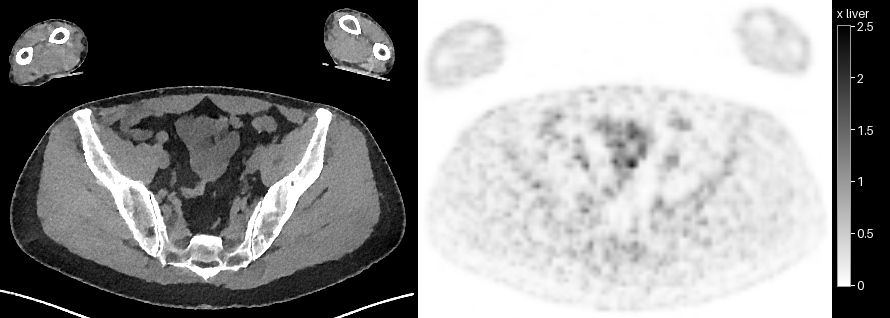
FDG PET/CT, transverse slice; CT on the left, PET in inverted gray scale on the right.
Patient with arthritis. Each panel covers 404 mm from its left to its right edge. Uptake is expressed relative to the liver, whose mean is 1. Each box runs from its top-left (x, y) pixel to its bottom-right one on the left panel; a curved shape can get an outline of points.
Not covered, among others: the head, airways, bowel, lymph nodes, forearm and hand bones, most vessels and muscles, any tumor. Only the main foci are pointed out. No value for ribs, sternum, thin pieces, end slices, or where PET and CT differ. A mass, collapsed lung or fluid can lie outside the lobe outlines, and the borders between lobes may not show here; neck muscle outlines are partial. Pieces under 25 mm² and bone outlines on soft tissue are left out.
The slice passes through the pelvis.
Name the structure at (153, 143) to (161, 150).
Right iliac artery.
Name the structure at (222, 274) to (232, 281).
Left deep back muscles.
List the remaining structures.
Left gluteus maximus: outline (370, 197) (375, 213) (369, 230) (360, 241) (263, 283) (248, 283) (245, 276) (260, 260) (287, 245) (321, 233); mean uptake 0.2 times the liver's
Right gluteus maximus: outline (45, 205) (153, 257) (163, 268) (166, 278) (154, 281) (116, 269) (62, 243) (45, 223); mean uptake 0.2 times the liver's
Right iliopsoas: (97, 128) to (159, 179); mean uptake 0.2 times the liver's
Right gluteus minimus: outline (70, 125) (75, 127) (82, 158) (109, 191) (112, 202) (103, 201) (71, 167) (65, 153); mean uptake 0.2 times the liver's
Left iliopsoas: (254, 117) to (316, 181); mean uptake 0.2 times the liver's
Right gluteus medius: outline (51, 142) (61, 147) (87, 192) (122, 220) (126, 225) (124, 232) (107, 229) (90, 219) (63, 212) (43, 202) (43, 163); mean uptake 0.2 times the liver's
Left ilium: outline (318, 109) (331, 112) (323, 144) (322, 169) (297, 199) (273, 243) (254, 258) (252, 233) (261, 202) (272, 185) (290, 175) (306, 154) (318, 126); mean uptake 0.5 times the liver's
Right ilium: outline (80, 109) (90, 110) (88, 120) (108, 161) (147, 190) (157, 233) (157, 247) (151, 254) (135, 240) (114, 196) (86, 163) (82, 135) (72, 117); mean uptake 0.4 times the liver's
Left gluteus minimus: outline (331, 122) (338, 123) (346, 131) (340, 162) (320, 195) (307, 206) (301, 206) (301, 197) (324, 167) (327, 155) (325, 137); mean uptake 0.2 times the liver's
Left gluteus medius: (291, 130) to (370, 233); mean uptake 0.2 times the liver's
Right deep back muscles: (177, 270) to (193, 278)
Sacrum: outline (152, 199) (159, 210) (168, 243) (175, 250) (182, 251) (194, 236) (204, 235) (219, 238) (222, 249) (233, 253) (246, 238) (249, 221) (259, 205) (251, 227) (251, 260) (247, 266) (236, 270) (221, 269) (205, 280) (187, 267) (162, 264) (157, 255) (160, 239); mean uptake 0.5 times the liver's
Right iliac vein: (159, 151) to (169, 167)
Left iliac vein: (247, 154) to (258, 172)
Left iliac artery: (254, 145) to (263, 150)